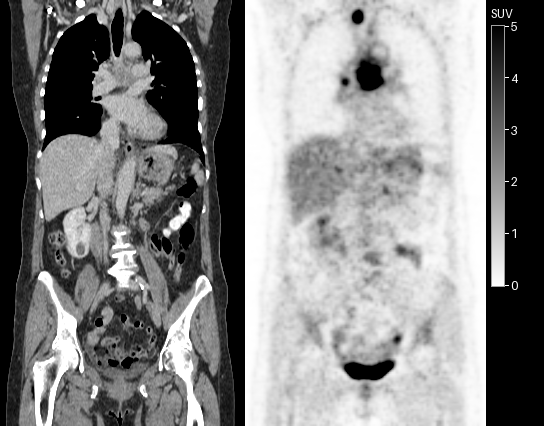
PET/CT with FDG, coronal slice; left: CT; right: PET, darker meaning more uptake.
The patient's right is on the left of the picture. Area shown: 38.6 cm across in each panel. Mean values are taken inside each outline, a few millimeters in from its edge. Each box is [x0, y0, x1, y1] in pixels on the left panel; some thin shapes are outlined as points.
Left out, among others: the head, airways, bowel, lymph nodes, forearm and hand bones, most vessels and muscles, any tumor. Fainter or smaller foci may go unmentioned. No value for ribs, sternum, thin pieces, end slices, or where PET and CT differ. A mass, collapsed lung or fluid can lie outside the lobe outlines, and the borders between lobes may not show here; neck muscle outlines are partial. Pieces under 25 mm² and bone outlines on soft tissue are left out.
The plane lies in the middle of the trunk.
Left adrenal at [135, 182, 140, 198]. Bladder [102, 362, 146, 378]: peak above the display maximum of SUV 5. Right kidney [62, 206, 89, 258]: mean SUV 1.9, similar to the liver. Liver, [39, 135, 99, 220] and [146, 145, 176, 157] and [111, 158, 114, 166], mean SUV 2.2. Lower lobe of the left lung [161, 94, 203, 162]: mean SUV 0.4, well below the liver. Lower lobe of the right lung [43, 105, 101, 147]: mean SUV 0.4, well below the liver. Middle lobe of the right lung, [43, 90, 96, 110], mean SUV 0.4, well below the liver. Upper lobe of the left lung, [132, 11, 195, 113], mean SUV 0.4, well below the liver. Upper lobe of the right lung, [45, 15, 108, 95], mean SUV 0.4, well below the liver. Pancreas, [143, 186, 174, 204], mean SUV 1.8, below the liver. The spleen is at [191, 161, 203, 185]. The stomach with its contents is at [138, 150, 172, 183], mean SUV 2.3, similar to the liver. Left lobe of the thyroid at [122, 2, 125, 14]. Right lobe of the thyroid: [106, 0, 112, 12]. The heart muscle is at [137, 111, 164, 140], mean SUV 1.2, below the liver. Left atrium [107, 94, 146, 128]: mean SUV 1.4, below the liver. The right atrium is at [104, 120, 118, 132], mean SUV 1.2, below the liver. Left ventricle [138, 116, 155, 130]: mean SUV 1.1, below the liver. Aorta, [116, 156, 136, 217] and [123, 43, 139, 55], mean SUV 1.8, below the liver. Left iliac artery at [135, 276, 148, 288]. The left iliac vein is at [147, 300, 160, 326] and [129, 278, 139, 290], mean SUV 1.0, below the liver. Right iliac vein: outline 107,280 109,281 109,284 106,292 104,292 103,296 98,300 94,309 90,311 90,306 92,305 101,285. IVC [97, 124, 119, 196] and [100, 205, 108, 230] and [104, 240, 106, 245]: mean SUV 1.7, below the liver. Portal or splenic vein at [142, 188, 147, 194]. Pulmonary artery, [93, 73, 115, 95] and [132, 64, 145, 76], mean SUV 1.8, below the liver. Left gluteus medius [198, 293, 216, 356]: mean SUV 0.9. Right gluteus medius [24, 281, 48, 361]: mean SUV 0.9. The left gluteus minimus is at [189, 313, 204, 357], mean SUV 0.9. Right gluteus minimus outline 52,308 56,312 56,333 47,350 36,357 37,351 48,335 49,317: mean SUV 0.8. Left iliopsoas muscle, outline 141,246 146,246 163,276 168,308 180,293 184,291 190,291 191,293 179,316 170,326 165,326 162,315 151,296 141,258, mean SUV 0.8. The right iliopsoas muscle is at [55, 265, 97, 320], mean SUV 0.8. The left iliac bone and acetabulum are at outline 201,274 208,280 211,290 197,300 189,315 187,337 190,342 190,350 184,350 183,348 171,350 167,356 162,358 162,367 159,371 160,353 167,339 168,330 184,311 193,296 196,280, mean SUV 1.7. The left ischiopubic ramus is at [138, 385, 146, 397]. The right iliac bone and acetabulum are at outline 43,270 48,272 52,280 59,303 75,319 75,341 81,355 83,368 81,372 74,355 69,350 66,348 54,348 53,346 57,335 59,313 48,287 38,277, mean SUV 1.5. The right ischiopubic ramus is at [90, 385, 96, 397]. The left clavicle is at [153, 0, 160, 5]. Right clavicle: [76, 0, 83, 7]. Left femur, outline 170,347 183,347 189,351 192,364 190,373 192,393 200,407 202,425 187,425 188,400 185,381 182,380 177,372 172,369 166,369 164,365 165,351, mean SUV 0.7. Right femur [32, 345, 77, 425]: mean SUV 0.9. Vertebrae (parts of three levels) at [112, 231, 128, 247] and [110, 250, 136, 269] and [107, 270, 133, 286]. Right ribs: [74, 15, 83, 23] and [57, 32, 62, 37] and [49, 49, 52, 53] and [45, 66, 48, 70] and [41, 77, 45, 82] and [41, 88, 44, 95] and [41, 111, 44, 119] and [41, 129, 44, 138] and [37, 150, 40, 157] and [36, 178, 40, 189] and [39, 210, 42, 217]. Left ribs at [151, 13, 161, 20] and [172, 26, 179, 31] and [186, 41, 190, 48] and [193, 56, 195, 61] and [196, 69, 199, 74] and [196, 81, 200, 85] and [198, 98, 202, 110] and [198, 122, 200, 132] and [203, 146, 205, 153] and [206, 169, 208, 179] and [203, 205, 205, 211].
An area of increased uptake lies in the chest, near the midline, next to the pulmonary artery, covering [109, 53, 140, 91]; peak above the display maximum of SUV 5. There is a focus of increased uptake in the chest, near the midline, next to the right lobe of the thyroid (peak above the display maximum of SUV 5), at [106, 9, 117, 23]. There is a focus of increased uptake in the chest, right of the midline, next to the pulmonary artery (peak above the display maximum of SUV 5), at [96, 77, 102, 85].
There is also increased uptake at [149, 336, 154, 341] (peak above the display maximum of SUV 5), outside the named organs.